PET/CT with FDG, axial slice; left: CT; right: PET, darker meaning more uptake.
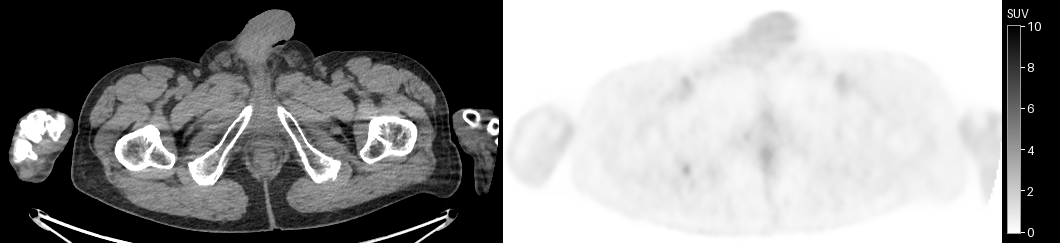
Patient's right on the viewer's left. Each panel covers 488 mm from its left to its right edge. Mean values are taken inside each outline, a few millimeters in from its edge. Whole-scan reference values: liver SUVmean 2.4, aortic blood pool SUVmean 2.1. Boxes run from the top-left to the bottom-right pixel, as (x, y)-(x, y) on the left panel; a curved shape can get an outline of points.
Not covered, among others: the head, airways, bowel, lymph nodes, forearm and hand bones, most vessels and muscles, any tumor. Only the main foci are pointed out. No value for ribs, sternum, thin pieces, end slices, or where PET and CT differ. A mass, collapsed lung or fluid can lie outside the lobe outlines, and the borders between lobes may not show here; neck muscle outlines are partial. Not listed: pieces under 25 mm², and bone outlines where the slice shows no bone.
Pelvis.
Left gluteus maximus, (290, 157)-(429, 211), SUVmean 0.7. Right gluteus maximus (113, 175)-(245, 218): SUVmean 0.7. The left iliopsoas is at (359, 102)-(373, 116). Right iliopsoas at (155, 116)-(160, 122). Left inferior pubic (ischiopubic) ramus and ischium, outline (278, 107) (292, 116) (313, 148) (339, 162) (333, 179) (322, 182) (312, 179) (277, 115), SUVmean 0.9. Right inferior pubic (ischiopubic) ramus and ischium outline (248, 106) (251, 108) (248, 121) (225, 155) (219, 176) (212, 184) (197, 183) (189, 164) (213, 149): SUVmean 1.0. Left femur (361, 115)-(417, 163): SUVmean 0.6. Right femur (115, 125)-(174, 171): SUVmean 0.7.